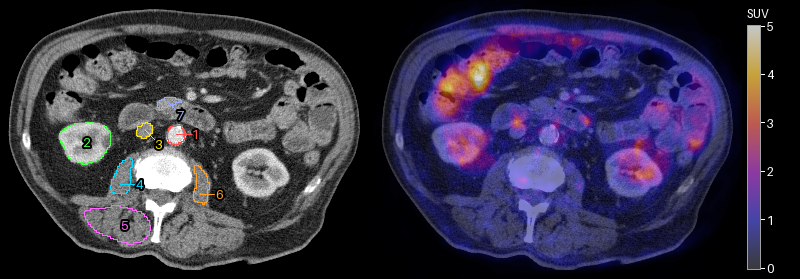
PET/CT with FDG, axial view; left: CT; right: fused PET/CT.
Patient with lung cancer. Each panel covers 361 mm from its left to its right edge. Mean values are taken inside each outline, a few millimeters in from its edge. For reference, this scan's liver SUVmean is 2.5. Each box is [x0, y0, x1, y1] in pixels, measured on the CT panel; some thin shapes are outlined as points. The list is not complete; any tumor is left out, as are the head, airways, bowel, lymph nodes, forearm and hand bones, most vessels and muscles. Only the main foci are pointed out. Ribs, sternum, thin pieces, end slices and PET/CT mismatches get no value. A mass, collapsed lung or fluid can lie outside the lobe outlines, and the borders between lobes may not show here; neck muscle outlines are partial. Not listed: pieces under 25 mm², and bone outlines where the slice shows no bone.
Abdomen.
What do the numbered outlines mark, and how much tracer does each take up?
1: aorta, mean SUV 1.1, below the liver
2: right kidney, mean SUV 1.9, below the liver
3: IVC
4: right psoas muscle, mean SUV 0.6
5: right paraspinal muscles, mean SUV 0.5
6: left psoas muscle, mean SUV 0.8
7: pancreas
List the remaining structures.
Left kidney: [231, 148, 289, 196]; mean SUV 1.6, below the liver
Left paraspinal muscles: [164, 213, 240, 255]; mean SUV 0.5
Vertebra: [134, 156, 190, 192] and outline 148,200 155,203 157,207 163,207 167,203 173,205 172,210 165,212 161,217 158,241 151,239 154,235 154,213 145,207
Right rib: [24, 134, 29, 147]
Left rib: [305, 183, 315, 192]
There is also increased uptake at [99, 63, 114, 88] and [72, 85, 78, 90] (highest among them: peak above the display maximum of SUV 5), outside the named organs.